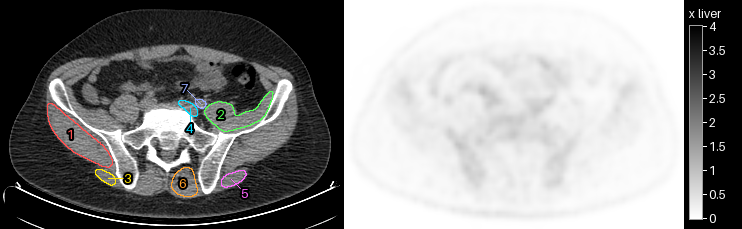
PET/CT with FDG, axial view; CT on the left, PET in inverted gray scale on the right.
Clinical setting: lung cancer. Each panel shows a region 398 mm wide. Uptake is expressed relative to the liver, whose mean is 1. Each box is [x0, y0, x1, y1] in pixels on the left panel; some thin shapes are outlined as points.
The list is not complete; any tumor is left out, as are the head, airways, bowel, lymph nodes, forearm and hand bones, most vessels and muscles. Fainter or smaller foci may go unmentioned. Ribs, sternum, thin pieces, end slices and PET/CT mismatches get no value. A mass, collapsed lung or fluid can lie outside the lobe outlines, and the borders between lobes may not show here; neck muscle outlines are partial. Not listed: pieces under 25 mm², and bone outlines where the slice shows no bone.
The slice passes through the pelvis.
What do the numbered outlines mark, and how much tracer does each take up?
1: right gluteus medius, mean uptake 0.3 times the liver's
2: left iliopsoas, mean uptake 0.2 times the liver's
3: right gluteus maximus
4: left iliac vein
5: left gluteus maximus, mean uptake 0.2 times the liver's
6: left deep back muscles, mean uptake 0.2 times the liver's
7: left iliac artery
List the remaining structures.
Right iliac artery: [146, 91, 153, 97]
Right iliac vein: [139, 98, 151, 110]
Right deep back muscles: [138, 164, 162, 193]; mean uptake 0.2 times the liver's
Left gluteus medius: outline 291,101 296,114 288,137 261,159 228,168 226,162 234,145 243,137 275,123; mean uptake 0.2 times the liver's
Right iliopsoas: [71, 95, 137, 129]; mean uptake 0.3 times the liver's
Left ilium: outline 282,80 287,80 291,89 279,113 272,120 234,138 223,158 214,187 205,193 198,173 219,134 235,134 255,126 269,109; mean uptake 0.6 times the liver's
Right ilium: outline 56,79 62,83 72,108 87,122 100,130 119,131 121,142 137,169 137,178 132,188 126,188 116,174 116,164 106,142 55,102 50,92 50,83; mean uptake 0.7 times the liver's
Sacrum: [122, 109, 216, 171]; mean uptake 0.6 times the liver's